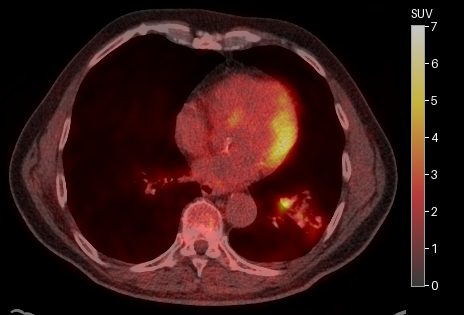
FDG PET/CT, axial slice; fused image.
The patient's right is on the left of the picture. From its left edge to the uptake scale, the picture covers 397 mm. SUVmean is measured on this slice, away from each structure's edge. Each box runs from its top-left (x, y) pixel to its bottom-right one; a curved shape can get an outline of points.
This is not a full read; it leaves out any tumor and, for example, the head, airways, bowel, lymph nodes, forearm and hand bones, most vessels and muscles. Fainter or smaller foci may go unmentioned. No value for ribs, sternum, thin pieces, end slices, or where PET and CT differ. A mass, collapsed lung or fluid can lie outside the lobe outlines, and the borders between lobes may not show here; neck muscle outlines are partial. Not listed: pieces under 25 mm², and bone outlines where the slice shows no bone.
The slice passes through the chest.
On this slice:
Left lower lobe: (230, 164) to (339, 259); SUVmean 0.8
Right lower lobe: (63, 135) to (199, 262); SUVmean 0.7
Right middle lobe: (68, 35) to (222, 157); SUVmean 0.4
Left upper lobe: (236, 46) to (343, 174); SUVmean 0.5
Right upper lobe: (125, 35) to (152, 45)
Myocardium: outline (274, 80) (286, 83) (298, 100) (299, 133) (286, 157) (278, 165) (265, 168) (262, 161) (272, 155) (287, 136) (290, 123) (287, 104) (278, 93) (270, 93) (252, 120) (239, 122) (233, 118) (265, 81); SUVmean 3.3
Left atrium: (193, 143) to (259, 186); SUVmean 1.9
Right atrium: (171, 98) to (209, 154); SUVmean 1.8
Left ventricle: (230, 94) to (289, 162); SUVmean 2.8
Right ventricle: (207, 72) to (264, 119); SUVmean 1.9
Aorta: (227, 194) to (256, 228) and (211, 127) to (224, 143); SUVmean 1.6
Left deep back muscles: (203, 263) to (253, 290); SUVmean 1.3
Right deep back muscles: (150, 261) to (193, 285); SUVmean 1.1
Sternum: (193, 31) to (218, 48)
Vertebrae (parts of two levels): (180, 200) to (221, 256) and (193, 258) to (207, 274) and (170, 258) to (176, 265) and (222, 258) to (229, 265); SUVmean 2.3
Right ribs: outline (126, 32) (132, 32) (132, 34) (111, 49) (98, 62) (88, 66) (99, 52) and (59, 120) to (70, 150) and (57, 175) to (65, 208) and (76, 234) to (105, 265) and outline (178, 234) (182, 237) (182, 243) (164, 265) (152, 270) (131, 268) (162, 255) (175, 242)
Left ribs: (297, 50) to (324, 76) and (336, 104) to (347, 128) and (342, 154) to (349, 180) and (324, 203) to (343, 240) and outline (224, 236) (228, 246) (240, 259) (278, 273) (256, 274) (236, 269) (220, 246)
A focus of increased uptake lies in the chest, left of the midline, next to the left lower lobe, at (278, 199) to (290, 211); peak SUV 5.4 in this picture.